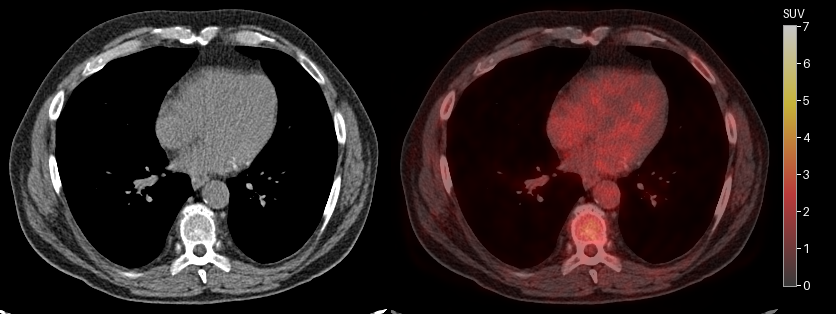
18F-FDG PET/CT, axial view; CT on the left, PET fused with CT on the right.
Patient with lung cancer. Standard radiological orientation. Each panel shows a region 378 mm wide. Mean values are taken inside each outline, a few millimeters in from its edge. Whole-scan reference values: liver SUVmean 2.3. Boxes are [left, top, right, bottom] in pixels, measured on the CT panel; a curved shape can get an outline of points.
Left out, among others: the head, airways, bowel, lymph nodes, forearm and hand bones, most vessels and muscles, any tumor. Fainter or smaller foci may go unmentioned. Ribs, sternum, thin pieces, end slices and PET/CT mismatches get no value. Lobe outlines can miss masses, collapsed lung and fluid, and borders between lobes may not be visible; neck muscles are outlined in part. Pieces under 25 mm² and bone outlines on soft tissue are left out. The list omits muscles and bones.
The slice passes through the chest.
| Structure | Location | Uptake |
|---|---|---|
| left lower lobe | [228, 157, 333, 262] | SUVmean 0.4, well below the liver |
| right lower lobe | [56, 146, 192, 267] | SUVmean 0.4, well below the liver |
| right middle lobe | [56, 48, 195, 156] | SUVmean 0.2, well below the liver |
| left upper lobe | [239, 46, 336, 167] | SUVmean 0.3, well below the liver |
| myocardium | outline 253,73 265,73 277,82 282,94 282,110 279,125 268,146 251,161 238,163 237,158 261,140 271,122 274,94 270,84 265,80 250,82 237,94 221,121 203,130 203,126 228,91 | SUVmean 1.0, below the liver |
| left atrium | [171, 141, 236, 177] | SUVmean 1.8, below the liver |
| right atrium | [152, 96, 197, 150] | SUVmean 1.8, below the liver |
| left ventricle | [203, 81, 273, 158] | SUVmean 1.6, below the liver |
| right ventricle | [180, 67, 247, 126] | SUVmean 1.5, below the liver |
| aorta | [202, 180, 229, 208] | SUVmean 1.9, below the liver |